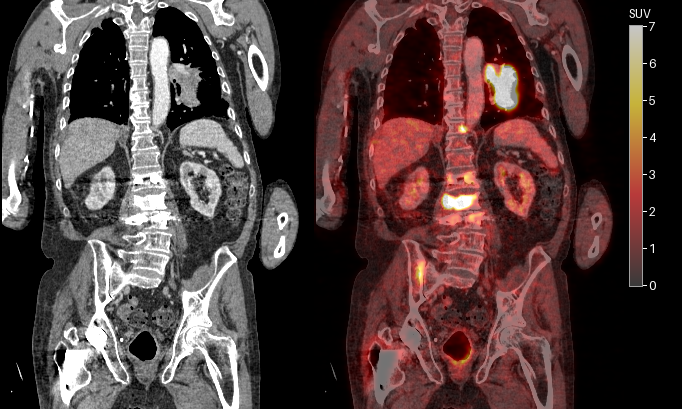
FDG PET/CT, coronal reformat; CT on the left, PET fused with CT on the right.
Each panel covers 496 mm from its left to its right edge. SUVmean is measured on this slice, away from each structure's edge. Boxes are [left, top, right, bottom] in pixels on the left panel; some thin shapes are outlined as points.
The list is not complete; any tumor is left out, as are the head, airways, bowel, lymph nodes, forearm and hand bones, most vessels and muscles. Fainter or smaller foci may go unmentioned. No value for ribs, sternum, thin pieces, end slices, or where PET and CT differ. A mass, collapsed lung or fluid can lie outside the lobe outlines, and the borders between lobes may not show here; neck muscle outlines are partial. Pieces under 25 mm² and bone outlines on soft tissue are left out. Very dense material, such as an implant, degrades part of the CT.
The plane lies in the back part of the trunk.
The left adrenal gland is at [183, 151, 189, 154]. Left kidney, [179, 161, 221, 216], SUVmean 2.6. Right kidney [84, 166, 114, 209]: SUVmean 2.5. Liver, [59, 118, 119, 188], SUVmean 2.3. Left lower lobe: outline 210,88 217,91 218,97 213,102 214,108 222,105 221,99 227,103 224,113 216,114 212,107 208,115 196,113 195,115 199,116 190,118 172,128 168,126 167,118 169,113 176,111 174,107 171,107 173,100 177,106 181,105 183,113 186,112 186,109 189,109 192,113 203,106 204,97 206,101 211,99 208,97 and [203, 83, 208, 95] and [171, 87, 172, 98]. Right lower lobe [68, 35, 128, 124]: SUVmean 0.7. The left upper lobe is at [153, 6, 218, 90], SUVmean 0.6. Right upper lobe at [91, 18, 123, 42]. Spleen, [179, 119, 243, 167], SUVmean 2.1. Aorta, [149, 37, 169, 127], SUVmean 1.7. Left iliac vein at [168, 278, 175, 289]. Portal and splenic vein at [204, 160, 208, 162]. Right deep back muscles: [114, 0, 125, 2]. Right gluteus maximus, [52, 288, 69, 332], SUVmean 0.9. The left gluteus medius is at [222, 266, 243, 329], SUVmean 1.2. Right gluteus medius, [70, 245, 92, 309], SUVmean 1.2. Left gluteus minimus, [208, 284, 226, 332], SUVmean 1.0. Left iliacus [187, 260, 215, 291]: SUVmean 1.2. The left psoas is at [168, 191, 185, 255], SUVmean 1.5. Right psoas at [120, 188, 130, 217]. Left ilium, acetabulum and ischium, outline 223,246 226,246 236,259 219,277 208,297 206,315 211,324 205,329 196,329 189,333 188,340 192,346 191,352 177,361 172,377 164,383 161,381 161,375 171,360 173,341 184,315 183,293 184,291 193,292 199,290 213,278 216,270 215,254 218,248, SUVmean 1.1. Right hip bone, outline 92,239 103,243 104,250 109,258 108,295 111,299 103,306 103,312 114,333 118,358 128,374 127,383 115,379 103,355 96,350 85,336 85,330 96,311 94,256 91,246 87,242, SUVmean 1.0 away from the focus. Sacrum, [110, 262, 159, 297], SUVmean 1.4. Left femur [186, 326, 238, 408]: SUVmean 0.7. The right femur is at [52, 327, 89, 405], SUVmean 0.6. The left humerus is at [248, 44, 267, 90], SUVmean 0.3. Right humerus [5, 161, 20, 212]: SUVmean 0.6. Left scapula outline 188,0 205,2 222,0 221,8 224,12 231,14 233,22 229,25 217,25 210,9 206,5: SUVmean 0.9. The right scapula is at outline 53,0 61,0 62,11 69,18 80,16 98,6 81,17 75,18 66,26 63,53 54,50 54,45 62,42 63,31 62,24 51,10 51,2, SUVmean 0.8. Vertebrae (parts of 17 levels) [128, 0, 147, 3] and [141, 0, 156, 11] and [112, 3, 131, 15] and [126, 14, 149, 32] and [129, 34, 147, 47] and [129, 48, 146, 62] and [131, 63, 145, 75] and [131, 78, 145, 90] and [131, 91, 147, 105] and [131, 104, 148, 118] and [131, 118, 150, 133] and [131, 136, 156, 148] and [132, 153, 158, 168] and [131, 171, 164, 190] and [133, 192, 164, 209] and [126, 211, 169, 227] and [123, 231, 170, 252] and [117, 249, 168, 274]: SUVmean 1.7 outside the foci. Right ribs at [96, 8, 107, 15] and [113, 18, 122, 24] and [123, 31, 127, 38] and [80, 33, 89, 44] and [71, 54, 78, 62] and [68, 68, 73, 76] and [63, 83, 70, 91] and [63, 97, 69, 108] and [60, 118, 64, 128] and [56, 144, 59, 157] and [56, 179, 60, 187] and [63, 207, 68, 214]. The left ribs are at [158, 3, 167, 7] and [185, 12, 196, 20] and [150, 18, 153, 23] and [204, 36, 210, 43] and [212, 52, 217, 59] and [217, 67, 223, 75] and [222, 82, 228, 92] and [228, 108, 234, 118] and [234, 125, 240, 135] and [243, 151, 249, 162] and [249, 185, 253, 194].
An area of increased uptake lies in the left lung field, in or next to the left lower lobe, covering [170, 63, 205, 112]; peak above SUV 7, the top of the scale. A focus of increased uptake lies at the edge of the spine, at [127, 193, 161, 209]; peak above SUV 7, the top of the scale. Focal uptake at the edge of the spine, at [145, 125, 152, 132]: peak above SUV 7, the top of the scale. A focus of increased uptake lies in the right ilium, at [102, 263, 108, 280]; peak SUV 6.5 in this picture. There is a focus of increased uptake in the abdomen, near the midline, next to the spine (peak SUV 4.9 in this picture), at [150, 175, 153, 180]. At the edge of a vertebra, degenerative change or muscle can take up FDG; infection, inflammation or a tumor can look the same.